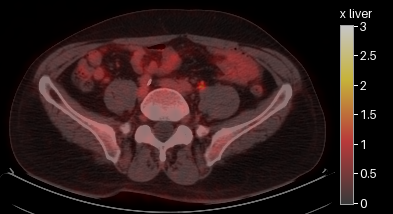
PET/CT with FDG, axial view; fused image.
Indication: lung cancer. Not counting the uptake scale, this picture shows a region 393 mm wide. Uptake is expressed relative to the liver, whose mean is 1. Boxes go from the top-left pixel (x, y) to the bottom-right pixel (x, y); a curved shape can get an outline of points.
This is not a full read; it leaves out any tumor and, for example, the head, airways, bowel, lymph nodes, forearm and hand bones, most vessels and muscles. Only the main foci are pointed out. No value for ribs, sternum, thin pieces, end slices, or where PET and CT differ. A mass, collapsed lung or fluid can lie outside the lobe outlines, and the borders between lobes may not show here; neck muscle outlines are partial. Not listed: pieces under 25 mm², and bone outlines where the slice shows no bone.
Level of the iliac crests.
[{"structure": "left common iliac artery", "location": "(179, 80) to (192, 91)"}, {"structure": "right iliac artery", "location": "(140, 74) to (150, 85)"}, {"structure": "left iliac vein", "location": "(159, 79) to (185, 94)"}, {"structure": "right iliac vein", "location": "(137, 86) to (147, 97)"}, {"structure": "left deep back muscles", "location": "(169, 147) to (204, 183)", "uptake": "mean uptake 0.2 times the liver's"}, {"structure": "right deep back muscles", "location": "(121, 141) to (157, 179)", "uptake": "mean uptake 0.2 times the liver's"}, {"structure": "left gluteus medius", "location": "outline (282, 109) (286, 110) (286, 117) (273, 134) (243, 152) (225, 154) (232, 143)", "uptake": "mean uptake 0.2 times the liver's"}, {"structure": "right gluteus medius", "location": "outline (44, 102) (89, 132) (98, 143) (100, 151) (96, 153) (66, 137) (47, 116)", "uptake": "mean uptake 0.2 times the liver's"}, {"structure": "left psoas", "location": "(198, 86) to (236, 117)", "uptake": "mean uptake 0.2 times the liver's"}, {"structure": "left iliacus", "location": "outline (271, 96) (267, 106) (255, 116) (232, 126) (224, 125) (226, 121) (255, 107)"}, {"structure": "right psoas", "location": "(104, 80) to (136, 111)", "uptake": "mean uptake 0.3 times the liver's"}, {"structure": "right iliacus", "location": "outline (63, 93) (82, 107) (101, 115) (105, 119) (101, 121) (95, 120) (78, 112) (69, 104)"}, {"structure": "left ilium", "location": "outline (284, 84) (288, 84) (291, 89) (286, 104) (234, 139) (223, 150) (219, 159) (208, 165) (205, 153) (213, 136) (224, 128) (241, 125) (260, 115)", "uptake": "mean uptake 0.5 times the liver's"}, {"structure": "right ilium", "location": "outline (45, 75) (73, 110) (112, 129) (119, 150) (116, 162) (107, 158) (100, 142) (88, 129) (45, 98) (39, 89) (39, 82)", "uptake": "mean uptake 0.5 times the liver's"}, {"structure": "sacrum", "location": "(197, 126) to (207, 135) and (120, 124) to (128, 133)"}, {"structure": "vertebra", "location": "(141, 89) to (188, 120) and outline (148, 131) (156, 141) (161, 143) (170, 140) (179, 131) (187, 142) (168, 147) (164, 151) (164, 159) (161, 160) (160, 150) (157, 147) (139, 141) (141, 135)", "uptake": "mean uptake 0.6 times the liver's"}]